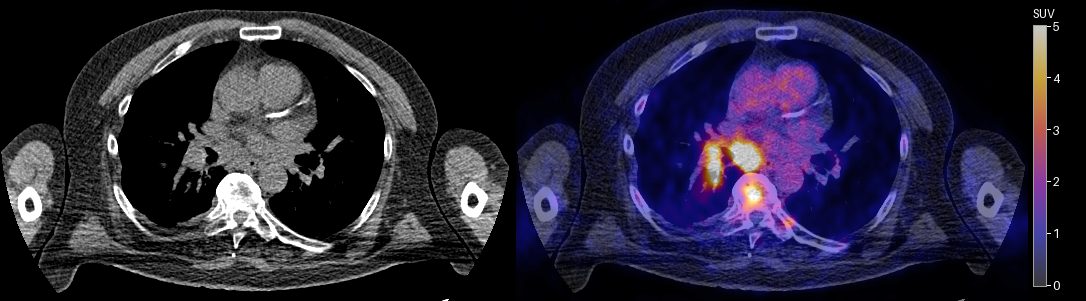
[18F]FDG PET/CT, axial view; CT on the left, PET fused with CT on the right.
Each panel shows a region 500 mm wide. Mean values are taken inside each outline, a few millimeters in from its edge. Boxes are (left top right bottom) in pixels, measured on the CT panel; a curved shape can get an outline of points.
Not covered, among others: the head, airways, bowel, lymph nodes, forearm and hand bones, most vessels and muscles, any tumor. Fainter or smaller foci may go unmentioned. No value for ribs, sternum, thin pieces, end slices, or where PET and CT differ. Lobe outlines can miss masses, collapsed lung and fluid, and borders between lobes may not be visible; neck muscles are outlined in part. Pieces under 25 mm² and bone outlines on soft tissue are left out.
Thoracic level.
Left lower lobe, (271 164 380 236), SUVmean about 0.6. Right lower lobe, (121 156 225 226), SUVmean about 0.8. Right middle lobe (118 79 210 163): SUVmean about 0.6. Left upper lobe (263 40 384 167): SUVmean about 0.5. Right upper lobe, (152 42 237 99), SUVmean about 0.3. The left atrium is at (248 133 262 147). The aorta is at (218 73 257 112) and (258 164 288 193), SUVmean about 2.0. Main pulmonary artery (258 64 299 107): SUVmean about 2.1. Left deep back muscles, (241 236 287 263), SUVmean about 0.8. Right deep back muscles, (192 234 230 260), SUVmean about 0.7. Left humerus (461 182 486 217): SUVmean about 0.4. The right humerus is at (18 186 41 221), SUVmean about 0.6. Sternum at (240 26 280 40). Vertebrae (parts of two levels), outline 230,175 241,176 235,181 231,194 252,210 258,227 271,232 272,237 268,240 251,224 245,226 250,213 244,209 232,213 235,222 232,228 212,235 204,234 207,225 226,215 227,202 219,197 218,189 and (241 176 260 201) and (233 232 244 247), SUVmean about 1.3. The right ribs are at outline 183,43 188,43 185,52 166,64 162,69 152,72 164,57 168,56 and (118 96 130 115) and (107 136 117 153) and outline 115,187 122,191 133,208 134,218 145,230 138,227 131,217 124,212 115,195 and (206 204 223 222). Left ribs: (348 67 376 95) and (385 136 391 159) and (352 193 379 230) and outline 263,202 265,209 291,231 328,247 310,250 283,241 259,215 258,207.
A focus of increased uptake lies in the chest, near the midline, at (211 139 246 173); peak over SUV 5, where the scale ends. There is a focus of increased uptake in the chest, right of the midline, next to the right lower lobe and the right middle lobe (peak over SUV 5, where the scale ends), at (189 143 205 185). There is a focus of increased uptake in the chest, near the midline, next to the spine (peak over SUV 5, where the scale ends), at (230 183 246 202). At the edge of a vertebra, degenerative change or muscle can take up FDG; infection, inflammation or a tumor can look the same.